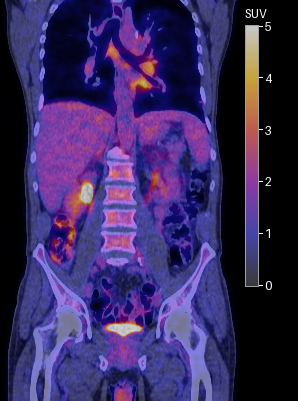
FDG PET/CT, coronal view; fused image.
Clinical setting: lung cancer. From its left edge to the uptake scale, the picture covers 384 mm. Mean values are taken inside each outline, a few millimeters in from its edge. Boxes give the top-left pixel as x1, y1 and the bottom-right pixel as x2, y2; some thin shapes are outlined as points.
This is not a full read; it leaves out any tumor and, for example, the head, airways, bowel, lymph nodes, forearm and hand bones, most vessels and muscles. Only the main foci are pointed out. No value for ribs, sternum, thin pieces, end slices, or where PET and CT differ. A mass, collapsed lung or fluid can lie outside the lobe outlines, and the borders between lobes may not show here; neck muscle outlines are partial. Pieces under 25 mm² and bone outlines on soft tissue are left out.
The plane lies in the middle of the trunk.
On this slice:
Left adrenal gland: x1=139 y1=137 x2=146 y2=145
Urinary bladder: x1=101 y1=326 x2=142 y2=338; peak over SUV 5, where the scale ends
Left kidney: x1=154 y1=165 x2=179 y2=203; SUVmean about 2.0, similar to the liver
Right kidney: x1=64 y1=182 x2=85 y2=216 and x1=83 y1=171 x2=95 y2=186; SUVmean about 2.6, above the liver
Liver: x1=36 y1=103 x2=103 y2=211 and x1=107 y1=116 x2=113 y2=128; SUVmean about 1.9
Left lower lobe: x1=134 y1=79 x2=204 y2=121; SUVmean about 0.6, well below the liver
Right lower lobe: x1=44 y1=58 x2=115 y2=115 and x1=83 y1=54 x2=89 y2=65; SUVmean about 0.5, well below the liver
Right middle lobe: x1=43 y1=56 x2=83 y2=95; SUVmean about 0.4, well below the liver
Left upper lobe: x1=142 y1=9 x2=200 y2=96; SUVmean about 0.6, well below the liver
Right upper lobe: x1=44 y1=0 x2=110 y2=61; SUVmean about 0.4, well below the liver
Pancreas: x1=167 y1=142 x2=185 y2=160; SUVmean about 1.6, below the liver
Spleen: outline 166,111 186,112 201,122 208,142 208,153 205,162 196,160 189,153 189,144 181,121 159,119 158,117 146,115; SUVmean about 1.9, similar to the liver
Stomach: x1=138 y1=114 x2=168 y2=140; SUVmean about 2.0, similar to the liver
Aorta: x1=116 y1=86 x2=133 y2=147 and x1=119 y1=26 x2=136 y2=46; SUVmean about 1.7, similar to the liver
Left iliac artery: x1=138 y1=257 x2=144 y2=265
Left external iliac artery: x1=158 y1=289 x2=160 y2=293
Right iliac artery: x1=92 y1=266 x2=96 y2=271 and x1=87 y1=283 x2=92 y2=286
Left external iliac vein: x1=154 y1=294 x2=160 y2=304
Left iliac vein: x1=129 y1=257 x2=136 y2=263
Right iliac vein: x1=85 y1=287 x2=91 y2=297 and x1=95 y1=255 x2=102 y2=263
Inferior vena cava: x1=95 y1=112 x2=108 y2=153; SUVmean about 1.9, similar to the liver
Portal and splenic vein: x1=170 y1=135 x2=176 y2=141
Pulmonary artery: x1=132 y1=43 x2=143 y2=53; SUVmean about 1.9, similar to the liver
Left gluteus medius: x1=207 y1=260 x2=223 y2=318; SUVmean about 0.8
Right gluteus medius: x1=20 y1=262 x2=39 y2=325; SUVmean about 0.7
Left gluteus minimus: x1=195 y1=270 x2=210 y2=319; SUVmean about 0.8
Right gluteus minimus: x1=35 y1=268 x2=52 y2=319; SUVmean about 0.8
Left iliopsoas: outline 137,187 139,196 163,240 168,273 172,277 181,272 196,255 199,255 196,269 179,288 169,295 162,295 156,279 147,269 144,257 140,252 137,237 139,227 135,216 139,205 135,198; SUVmean about 0.7
Right iliopsoas: outline 98,187 101,187 103,195 100,204 102,212 102,222 99,230 100,241 92,262 92,269 86,279 84,291 81,295 77,295 52,271 48,260 51,260 64,272 71,273 76,261 79,234; SUVmean about 0.7
Left ilium and acetabulum: outline 205,242 214,251 214,254 205,262 190,298 190,316 175,314 166,322 164,329 164,324 162,324 160,336 156,338 156,326 158,325 158,313 161,305 166,298 180,289 197,269 201,256 201,247; SUVmean about 1.2
Left inferior pubic (ischiopubic) ramus: x1=138 y1=354 x2=145 y2=370
Right ilium and acetabulum: outline 37,244 43,245 45,261 51,271 85,305 91,332 90,338 88,338 85,328 79,325 76,319 58,314 56,310 58,306 57,298 48,275 42,264 32,256; SUVmean about 1.3
Right inferior pubic (ischiopubic) ramus: x1=99 y1=356 x2=106 y2=370
Left femur: x1=164 y1=311 x2=211 y2=400; SUVmean about 0.7
Right femur: x1=30 y1=311 x2=81 y2=400; SUVmean about 0.7
Right scapula: x1=29 y1=0 x2=35 y2=1
Vertebrae (parts of 7 levels): x1=112 y1=0 x2=120 y2=1 and x1=107 y1=146 x2=127 y2=158 and x1=106 y1=161 x2=133 y2=181 and x1=103 y1=186 x2=135 y2=203 and x1=101 y1=208 x2=135 y2=228 and x1=101 y1=230 x2=133 y2=252 and x1=108 y1=259 x2=125 y2=265; SUVmean about 2.2
Right ribs: x1=49 y1=6 x2=56 y2=12 and x1=42 y1=22 x2=47 y2=29 and x1=40 y1=36 x2=44 y2=42 and x1=40 y1=49 x2=43 y2=59 and x1=40 y1=67 x2=44 y2=80 and x1=38 y1=96 x2=42 y2=110 and x1=34 y1=122 x2=38 y2=134 and x1=31 y1=152 x2=34 y2=162 and x1=34 y1=182 x2=36 y2=190
Left ribs: x1=180 y1=0 x2=186 y2=5 and x1=191 y1=13 x2=197 y2=21 and x1=195 y1=28 x2=199 y2=36 and x1=197 y1=45 x2=201 y2=53 and x1=198 y1=64 x2=202 y2=74 and x1=200 y1=86 x2=204 y2=102 and x1=205 y1=118 x2=210 y2=130 and x1=210 y1=148 x2=215 y2=158 and x1=210 y1=180 x2=213 y2=190
On PET there is increased uptake at x1=79 y1=184 x2=92 y2=203, in or next to the right kidney (peak over SUV 5, where the scale ends).
There is a focus of increased uptake in the chest, left of the midline (peak SUV 4.5 in this picture), at x1=131 y1=75 x2=150 y2=91. There is a focus of increased uptake in the chest, near the midline (peak SUV 3.9 in this picture), at x1=107 y1=45 x2=117 y2=59. There is a focus of increased uptake in the chest, left of the midline, next to the left upper lobe (peak SUV 3.5 in this picture), at x1=141 y1=60 x2=154 y2=74.